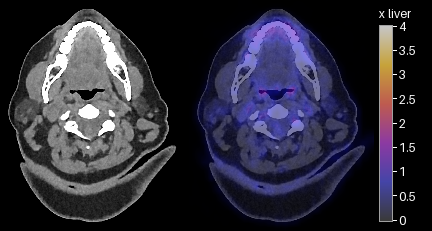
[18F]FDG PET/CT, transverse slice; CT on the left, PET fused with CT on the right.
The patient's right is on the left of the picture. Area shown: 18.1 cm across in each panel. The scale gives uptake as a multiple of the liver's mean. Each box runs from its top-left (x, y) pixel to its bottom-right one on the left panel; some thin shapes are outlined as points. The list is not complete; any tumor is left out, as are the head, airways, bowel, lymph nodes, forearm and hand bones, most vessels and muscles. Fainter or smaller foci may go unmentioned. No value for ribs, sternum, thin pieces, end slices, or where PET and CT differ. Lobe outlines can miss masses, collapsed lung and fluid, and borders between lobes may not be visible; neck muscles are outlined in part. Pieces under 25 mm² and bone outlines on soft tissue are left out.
Level of the upper cervical spine.
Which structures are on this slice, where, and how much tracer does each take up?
| Structure | Location |
|---|---|
| cervical vertebrae (parts of two levels) | (79, 105) to (98, 119) and (104, 120) to (113, 130) and (65, 122) to (75, 131) and (85, 135) to (97, 139) |